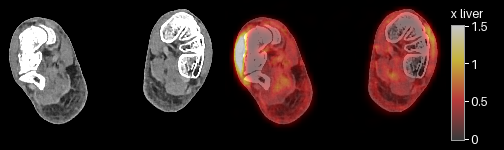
PET/CT with FDG, axial view; left: CT; right: fused PET/CT.
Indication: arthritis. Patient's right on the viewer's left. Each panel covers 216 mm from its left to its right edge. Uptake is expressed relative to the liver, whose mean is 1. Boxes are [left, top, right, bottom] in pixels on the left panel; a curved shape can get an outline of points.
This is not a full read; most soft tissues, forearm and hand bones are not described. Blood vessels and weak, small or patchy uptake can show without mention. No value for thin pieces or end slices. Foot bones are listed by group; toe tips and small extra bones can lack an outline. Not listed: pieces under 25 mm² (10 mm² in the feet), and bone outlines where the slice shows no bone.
The slice passes through the ankles or feet.
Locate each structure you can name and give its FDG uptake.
[{"structure": "left tarsal bones", "location": "[161, 12, 205, 77]", "uptake": "about 0.2 x liver"}, {"structure": "right tarsal bones", "location": "[19, 24, 56, 89]", "uptake": "about 0.2 x liver"}]
Focal uptake in the right ankle or foot, next to the right tarsal bones, at [9, 31, 23, 84]: peak above the display maximum of 1.5 x liver. Focal uptake in the left ankle or foot, next to the left tarsal bones, at [201, 28, 208, 44]: up to 1.0 x liver. A blood vessel, other physiologic uptake, inflammation or a lesion can look like this.